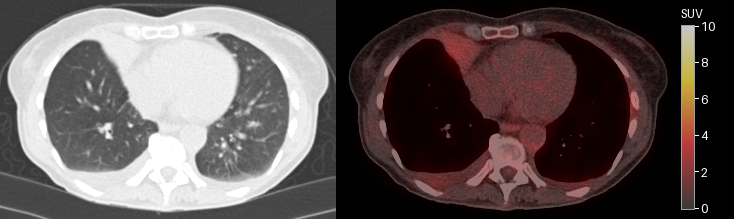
18F-FDG PET/CT, axial slice (lung window); CT on the left, PET fused with CT on the right.
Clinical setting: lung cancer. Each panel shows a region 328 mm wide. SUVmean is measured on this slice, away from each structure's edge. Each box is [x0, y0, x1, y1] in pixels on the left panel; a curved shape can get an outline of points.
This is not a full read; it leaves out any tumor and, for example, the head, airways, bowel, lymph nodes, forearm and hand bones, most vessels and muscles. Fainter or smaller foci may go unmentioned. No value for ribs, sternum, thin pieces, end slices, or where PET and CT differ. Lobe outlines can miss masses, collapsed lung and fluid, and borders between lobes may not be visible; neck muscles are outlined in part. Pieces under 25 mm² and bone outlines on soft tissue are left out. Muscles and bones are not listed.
The slice passes through the chest.
Left lower lobe, [195, 66, 288, 184], SUVmean 0.5. Right lower lobe, [43, 40, 157, 170], SUVmean 0.4. Left upper lobe, outline 214,32 231,34 251,43 276,65 265,68 248,90 234,98 238,66 231,52 211,36, SUVmean 0.4. Myocardium outline 209,49 225,51 233,59 236,88 230,104 220,115 203,118 201,112 210,111 225,98 229,85 229,68 225,60 212,56 193,75 183,79 177,90 174,82 192,60: SUVmean 1.0. The left atrium is at [172, 96, 200, 116], SUVmean 1.4. The right atrium is at [123, 63, 173, 115], SUVmean 1.2. Left ventricle [178, 57, 228, 111]: SUVmean 1.3. The right ventricle is at [149, 40, 211, 84], SUVmean 1.2. Aorta [180, 123, 205, 150]: SUVmean 1.5.
A focus of increased uptake lies in the chest, right of the midline, at [110, 45, 121, 55]; peak SUV 2.8 in this picture.